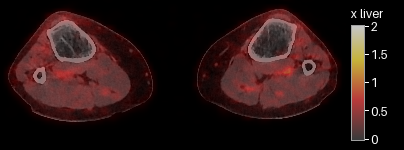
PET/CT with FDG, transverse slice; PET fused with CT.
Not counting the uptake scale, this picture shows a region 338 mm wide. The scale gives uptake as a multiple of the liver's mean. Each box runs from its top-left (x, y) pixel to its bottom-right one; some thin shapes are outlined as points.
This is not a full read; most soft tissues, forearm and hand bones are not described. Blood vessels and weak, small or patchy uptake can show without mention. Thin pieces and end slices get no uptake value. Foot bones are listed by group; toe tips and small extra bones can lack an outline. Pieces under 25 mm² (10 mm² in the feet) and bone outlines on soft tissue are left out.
The slice passes through the lower legs.
[{"structure": "left fibula", "location": "(304, 59) to (315, 75)"}, {"structure": "right fibula", "location": "(33, 67) to (46, 83)"}, {"structure": "left tibia", "location": "(248, 18) to (296, 63)", "uptake": "mean uptake 0.1 times the liver's"}, {"structure": "right tibia", "location": "(47, 19) to (95, 63)", "uptake": "mean uptake 0.1 times the liver's"}]